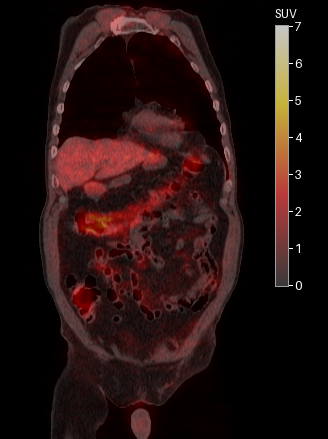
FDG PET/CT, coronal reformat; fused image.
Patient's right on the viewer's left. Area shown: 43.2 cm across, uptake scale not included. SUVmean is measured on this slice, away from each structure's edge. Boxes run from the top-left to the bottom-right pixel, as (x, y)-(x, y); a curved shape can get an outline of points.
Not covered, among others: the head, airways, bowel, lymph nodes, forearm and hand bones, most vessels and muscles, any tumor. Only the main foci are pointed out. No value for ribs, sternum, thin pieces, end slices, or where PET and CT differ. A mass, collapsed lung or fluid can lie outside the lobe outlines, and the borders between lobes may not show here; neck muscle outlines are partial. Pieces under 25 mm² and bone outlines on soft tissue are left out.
The plane lies in the front part of the trunk.
| Structure | Location | Uptake |
|---|---|---|
| liver | (56, 137)-(152, 190) | SUVmean about 1.9 |
| right middle lobe | (59, 101)-(132, 143) | SUVmean about 0.3 |
| left upper lobe | (128, 34)-(223, 158) | SUVmean about 0.3 |
| right upper lobe | (65, 38)-(134, 102) | SUVmean about 0.3 |
| stomach | (84, 174)-(129, 198) and (142, 154)-(166, 170) | SUVmean about 1.6 |
| right ventricle | (134, 109)-(180, 145) | SUVmean about 0.9 |
| sternum | (117, 17)-(152, 33) | - |
| right ribs | (95, 39)-(103, 48) and (75, 60)-(83, 68) and (64, 83)-(68, 91) and (57, 103)-(63, 112) and (53, 126)-(58, 134) and (51, 146)-(56, 157) and (53, 174)-(57, 185) | - |
| left ribs | (173, 38)-(178, 46) and (188, 60)-(197, 72) and (205, 81)-(210, 91) and (213, 101)-(218, 110) and (220, 124)-(224, 134) and (224, 148)-(229, 160) and (226, 180)-(230, 183) | - |